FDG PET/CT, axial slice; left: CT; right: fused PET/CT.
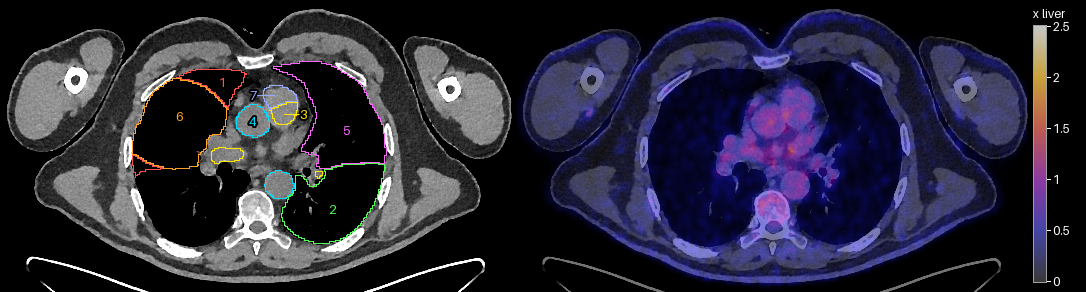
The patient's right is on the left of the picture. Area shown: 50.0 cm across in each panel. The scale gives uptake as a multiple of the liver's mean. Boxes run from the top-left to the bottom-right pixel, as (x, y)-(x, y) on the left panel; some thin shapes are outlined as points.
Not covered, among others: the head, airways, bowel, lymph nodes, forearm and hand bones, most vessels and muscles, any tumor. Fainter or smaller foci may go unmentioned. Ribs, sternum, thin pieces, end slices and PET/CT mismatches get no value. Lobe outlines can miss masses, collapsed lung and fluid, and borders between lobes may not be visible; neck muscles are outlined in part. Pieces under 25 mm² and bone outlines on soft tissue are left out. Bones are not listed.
The slice passes through the chest.
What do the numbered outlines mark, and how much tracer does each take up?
1: upper lobe of the right lung
2: lower lobe of the left lung, about 0.2 x liver
3: pulmonary artery, about 0.8 x liver
4: aorta, about 0.9 x liver
5: upper lobe of the left lung, about 0.2 x liver
6: middle lobe of the right lung, about 0.2 x liver
7: top of the right ventricular outflow tract or start of the pulmonary artery, about 0.8 x liver
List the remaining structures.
Lower lobe of the right lung: (136, 167)-(249, 246); about 0.2 x liver
Left paraspinal muscles: (261, 242)-(307, 263); about 0.4 x liver
Right paraspinal muscles: (212, 241)-(251, 261); about 0.4 x liver